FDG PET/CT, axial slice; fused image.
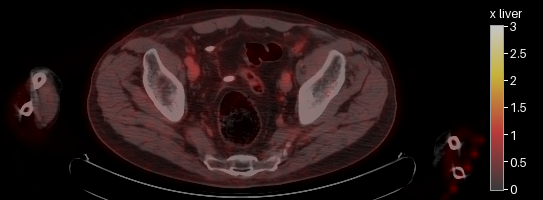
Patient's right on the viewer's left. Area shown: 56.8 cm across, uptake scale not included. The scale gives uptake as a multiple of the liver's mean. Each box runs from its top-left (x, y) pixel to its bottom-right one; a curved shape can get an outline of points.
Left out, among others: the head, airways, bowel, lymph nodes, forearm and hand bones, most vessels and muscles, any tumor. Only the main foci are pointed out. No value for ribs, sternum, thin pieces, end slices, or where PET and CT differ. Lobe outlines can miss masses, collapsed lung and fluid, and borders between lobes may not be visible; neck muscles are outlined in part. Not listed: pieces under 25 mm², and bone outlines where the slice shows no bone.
Pelvis.
The left external iliac artery is at (282, 72) to (289, 78). Right external iliac artery: (185, 57) to (192, 65). The left external iliac vein is at (279, 77) to (290, 91). The right external iliac vein is at (188, 64) to (198, 80). Left gluteus maximus, outline (363, 123) (367, 125) (367, 130) (358, 139) (298, 169) (280, 171) (283, 164) (319, 138), mean uptake 0.2 times the liver's. Right gluteus maximus outline (109, 118) (171, 140) (197, 158) (206, 171) (202, 174) (191, 171) (130, 142) (113, 128): mean uptake 0.3 times the liver's. Left gluteus medius outline (372, 71) (378, 73) (383, 83) (383, 97) (378, 110) (365, 119) (314, 134) (316, 128) (363, 91): mean uptake 0.2 times the liver's. The right gluteus medius is at (99, 65) to (142, 124) and (158, 126) to (165, 131), mean uptake 0.3 times the liver's. Left gluteus minimus, outline (356, 61) (362, 62) (367, 69) (358, 89) (332, 113) (325, 115) (330, 101) (348, 81) (351, 67), mean uptake 0.2 times the liver's. The right gluteus minimus is at outline (126, 56) (133, 59) (137, 81) (159, 115) (141, 108) (122, 83) (120, 62), mean uptake 0.3 times the liver's. Left iliopsoas, outline (337, 40) (347, 41) (349, 49) (332, 50) (312, 75) (303, 81) (298, 80) (295, 74) (297, 64) (316, 48), mean uptake 0.3 times the liver's. Right iliopsoas, outline (143, 40) (163, 46) (178, 58) (184, 68) (183, 77) (175, 78) (153, 49) (137, 50) (134, 45), mean uptake 0.3 times the liver's. Left ilium (299, 51) to (344, 124): mean uptake 0.2 times the liver's. The right ilium is at (143, 49) to (183, 121), mean uptake 0.2 times the liver's. Sacrum, (204, 155) to (280, 175), mean uptake 0.1 times the liver's.